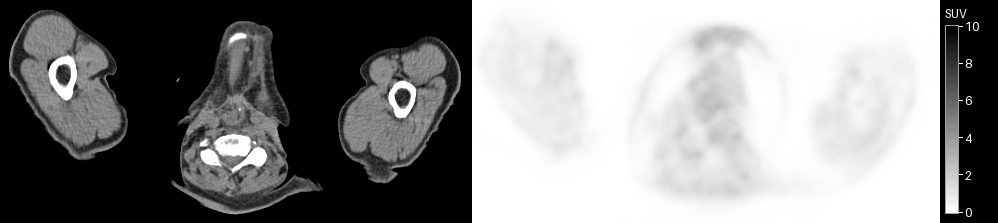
18F-FDG PET/CT, axial view; CT on the left, PET in inverted gray scale on the right.
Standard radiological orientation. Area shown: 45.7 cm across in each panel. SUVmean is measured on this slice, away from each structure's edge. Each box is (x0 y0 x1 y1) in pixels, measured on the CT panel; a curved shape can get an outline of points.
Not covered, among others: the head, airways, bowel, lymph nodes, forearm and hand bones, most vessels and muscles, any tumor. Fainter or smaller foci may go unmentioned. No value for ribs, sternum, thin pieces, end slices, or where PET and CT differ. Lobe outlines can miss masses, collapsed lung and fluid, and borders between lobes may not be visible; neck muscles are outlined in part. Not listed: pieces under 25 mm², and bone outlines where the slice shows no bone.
The slice passes through the middle of the neck.
Outlined structures:
- Left humerus: (389 81 415 118); SUVmean about 0.7
- Right humerus: (49 55 76 100); SUVmean about 0.7
- Cervical vertebrae (parts of two levels): (215 135 248 154) and (200 140 207 145) and (240 146 248 154) and outline 255,148 260,148 265,152 264,162 259,164 249,162 232,171 232,168 240,165 and (201 151 219 165); SUVmean about 1.2